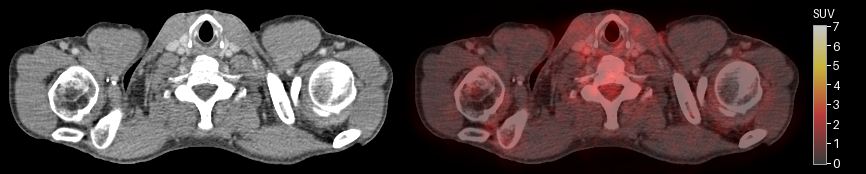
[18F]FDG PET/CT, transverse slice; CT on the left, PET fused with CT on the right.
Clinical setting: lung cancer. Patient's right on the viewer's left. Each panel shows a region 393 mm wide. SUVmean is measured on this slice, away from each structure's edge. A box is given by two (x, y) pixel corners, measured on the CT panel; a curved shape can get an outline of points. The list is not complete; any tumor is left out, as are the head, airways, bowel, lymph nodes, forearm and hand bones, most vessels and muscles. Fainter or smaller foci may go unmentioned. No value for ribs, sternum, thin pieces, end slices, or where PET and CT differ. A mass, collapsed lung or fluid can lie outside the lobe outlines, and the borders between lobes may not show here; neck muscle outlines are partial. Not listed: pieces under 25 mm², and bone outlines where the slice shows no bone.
Level of the lower cervical spine.
The left thyroid lobe is at (221, 40)-(229, 55). Right thyroid lobe at (179, 34)-(187, 48). Left deep back muscles (part), (214, 102)-(237, 132), SUVmean about 1.0. The right deep back muscles (part) are at (168, 104)-(196, 129), SUVmean about 0.8. Left clavicle, (268, 72)-(295, 124), SUVmean about 0.9. The right clavicle is at (92, 108)-(122, 146), SUVmean about 0.9. Left humerus, (308, 61)-(356, 114), SUVmean about 0.6. Right humerus (49, 66)-(98, 121): SUVmean about 0.8. The left scapula is at (333, 129)-(359, 147) and (291, 78)-(300, 114) and (311, 104)-(330, 116), SUVmean about 0.7. The right scapula is at (52, 127)-(82, 141) and (102, 133)-(115, 146), SUVmean about 0.5. The vertebrae (parts of two levels) are at outline (198, 62) (209, 62) (220, 73) (241, 76) (237, 80) (222, 76) (233, 90) (211, 105) (211, 126) (208, 127) (198, 124) (202, 121) (202, 114) (197, 105) (178, 98) (175, 93) (180, 85) (185, 87) (188, 84) (188, 79) (184, 76) (177, 83) (169, 80) (169, 77) (187, 73) and (237, 90)-(245, 98), SUVmean about 1.9.